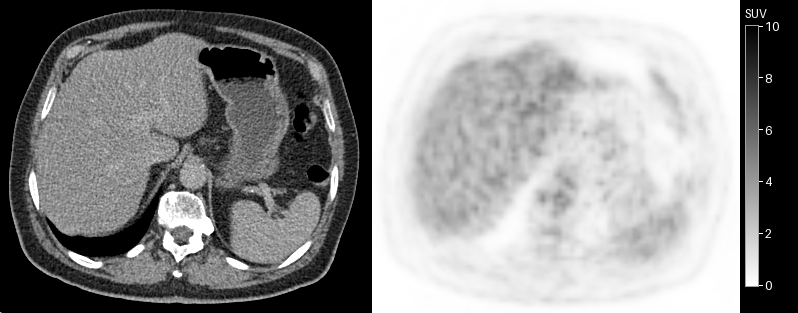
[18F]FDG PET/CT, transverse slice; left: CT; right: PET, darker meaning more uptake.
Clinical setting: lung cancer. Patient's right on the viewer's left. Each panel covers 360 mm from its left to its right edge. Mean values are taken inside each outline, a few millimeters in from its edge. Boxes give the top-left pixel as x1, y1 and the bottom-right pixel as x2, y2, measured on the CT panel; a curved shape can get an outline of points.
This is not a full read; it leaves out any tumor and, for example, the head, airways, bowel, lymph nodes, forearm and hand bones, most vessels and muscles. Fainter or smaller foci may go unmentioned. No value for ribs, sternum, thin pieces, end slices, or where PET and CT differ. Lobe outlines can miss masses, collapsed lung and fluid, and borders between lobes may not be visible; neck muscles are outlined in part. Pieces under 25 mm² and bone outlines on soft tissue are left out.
Lower chest and upper abdomen.
The liver is at x1=38 y1=33 x2=208 y2=235, mean SUV 2.9. Lower lobe of the right lung outline 155,198 153,214 140,239 131,248 116,254 91,256 67,248 51,226 67,238 106,238 134,226: mean SUV 0.5. Spleen, x1=231 y1=192 x2=320 y2=263, mean SUV 2.2. The stomach with its contents is at x1=198 y1=44 x2=288 y2=189, mean SUV 1.0; within 1 cm of its outline or inside it: SUV up to 4.8 here. Aorta x1=180 y1=163 x2=207 y2=189: mean SUV 2.8. IVC at x1=148 y1=150 x2=165 y2=163. Portal or splenic vein: x1=260 y1=184 x2=280 y2=212. The left paraspinal muscles are at x1=184 y1=253 x2=240 y2=286, mean SUV 0.8. Right paraspinal muscles, x1=112 y1=252 x2=171 y2=280, mean SUV 0.9. The vertebrae (parts of three levels) are at x1=158 y1=192 x2=210 y2=246 and x1=164 y1=233 x2=171 y2=240 and x1=163 y1=241 x2=202 y2=260 and x1=174 y1=270 x2=180 y2=276, mean SUV 2.8. Right ribs at x1=41 y1=90 x2=54 y2=119 and x1=29 y1=172 x2=37 y2=209 and x1=128 y1=244 x2=143 y2=256 and x1=69 y1=252 x2=102 y2=268. Left ribs: x1=325 y1=104 x2=334 y2=131 and x1=331 y1=167 x2=337 y2=200 and x1=278 y1=243 x2=308 y2=268 and x1=226 y1=258 x2=247 y2=268.